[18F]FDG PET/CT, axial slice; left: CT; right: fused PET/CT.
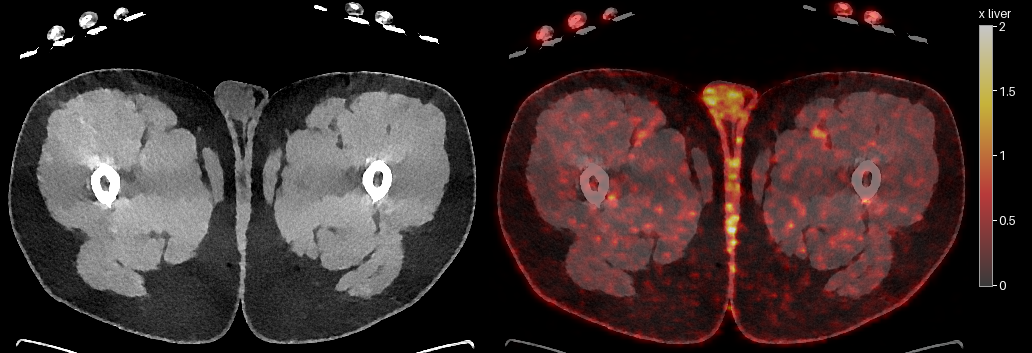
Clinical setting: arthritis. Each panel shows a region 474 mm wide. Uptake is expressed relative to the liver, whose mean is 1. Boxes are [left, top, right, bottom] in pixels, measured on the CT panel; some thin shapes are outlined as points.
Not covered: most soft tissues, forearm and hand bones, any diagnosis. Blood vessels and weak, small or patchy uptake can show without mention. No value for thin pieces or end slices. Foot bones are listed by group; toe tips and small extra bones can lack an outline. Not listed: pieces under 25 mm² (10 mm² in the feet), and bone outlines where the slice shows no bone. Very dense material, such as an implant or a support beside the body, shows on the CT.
Thigh level.
| Structure | Location | Uptake |
|---|---|---|
| left gluteus maximus | [352, 235, 398, 287] | mean uptake 0.2 times the liver's |
| right gluteus maximus | [85, 240, 141, 293] | mean uptake 0.2 times the liver's |
| left femur | [362, 158, 392, 201] | mean uptake 0.2 times the liver's |
| right femur | [91, 162, 120, 206] | mean uptake 0.3 times the liver's |
A focus of increased uptake lies between the thighs, at [236, 214, 250, 253]; peak over 2 x liver, where the scale ends. A focus of increased uptake lies between the thighs, at [212, 85, 261, 129]; peak uptake 1.9 times the liver's mean. Focal uptake between the thighs, at [236, 156, 251, 198]: peak uptake 1.7 times the liver's mean. Focal uptake between the thighs, at [236, 202, 245, 212]: peak uptake 1.7 times the liver's mean. A focus of increased uptake lies between the thighs, at [245, 136, 254, 144]; peak uptake 1.6 times the liver's mean. There is a focus of increased uptake in the right thigh, next to the right femur (peak uptake 1.3 times the liver's mean), at [119, 193, 127, 200]. A blood vessel, other physiologic uptake, inflammation or a lesion can look like this.